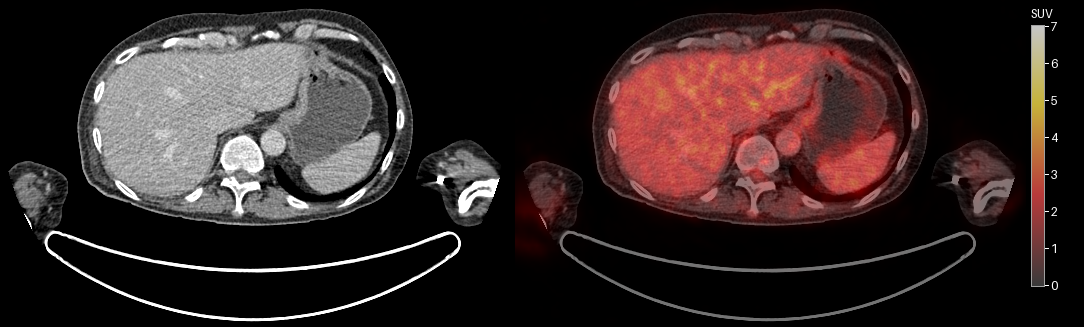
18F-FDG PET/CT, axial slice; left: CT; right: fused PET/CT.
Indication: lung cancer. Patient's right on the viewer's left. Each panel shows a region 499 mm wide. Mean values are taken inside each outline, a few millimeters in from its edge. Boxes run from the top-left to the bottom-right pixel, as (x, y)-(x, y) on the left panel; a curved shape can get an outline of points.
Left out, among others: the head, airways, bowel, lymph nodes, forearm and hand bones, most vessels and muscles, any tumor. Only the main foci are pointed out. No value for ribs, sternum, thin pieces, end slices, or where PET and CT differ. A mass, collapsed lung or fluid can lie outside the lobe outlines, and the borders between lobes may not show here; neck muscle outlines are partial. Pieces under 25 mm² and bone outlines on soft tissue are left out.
Level of the lung bases and upper abdomen.
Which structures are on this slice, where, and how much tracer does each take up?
Anatomy and uptake:
Liver: (97, 43)-(307, 196); SUVmean 2.4
Left lower lobe: outline (276, 167) (296, 189) (317, 197) (340, 192) (343, 194) (345, 190) (361, 186) (336, 199) (299, 199) (280, 185) and outline (382, 75) (389, 81) (395, 98) (395, 131) (387, 151) (391, 137) (390, 101) (380, 82)
Spleen: (302, 132)-(381, 193); SUVmean 2.5
Stomach: (280, 47)-(372, 163); SUVmean 1.0
Aorta: (260, 129)-(286, 156); SUVmean 1.9
Inferior vena cava: (208, 115)-(232, 132); SUVmean 1.8
Left deep back muscles: (245, 192)-(293, 216); SUVmean 1.1
Right deep back muscles: (193, 190)-(232, 211); SUVmean 0.9
Left humerus: (458, 179)-(497, 213); SUVmean 0.3
Vertebra: (220, 137)-(262, 171) and outline (223, 180) (235, 181) (239, 184) (254, 181) (258, 183) (258, 188) (248, 189) (242, 195) (239, 203) (241, 213) (234, 211) (236, 195) (229, 186) (222, 185); SUVmean 1.4
Right ribs: (117, 47)-(138, 62) and (94, 81)-(104, 102) and (93, 127)-(99, 151) and (114, 180)-(136, 199) and (185, 189)-(201, 201)
Left ribs: (382, 64)-(393, 82) and (397, 110)-(403, 128) and (382, 150)-(392, 171) and (342, 187)-(366, 205) and (288, 197)-(303, 207)